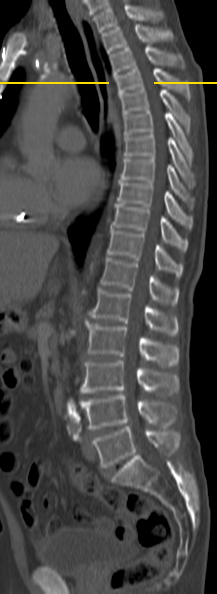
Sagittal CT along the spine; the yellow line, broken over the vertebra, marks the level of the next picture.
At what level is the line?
The slice is at T4.
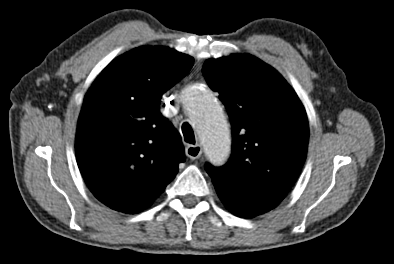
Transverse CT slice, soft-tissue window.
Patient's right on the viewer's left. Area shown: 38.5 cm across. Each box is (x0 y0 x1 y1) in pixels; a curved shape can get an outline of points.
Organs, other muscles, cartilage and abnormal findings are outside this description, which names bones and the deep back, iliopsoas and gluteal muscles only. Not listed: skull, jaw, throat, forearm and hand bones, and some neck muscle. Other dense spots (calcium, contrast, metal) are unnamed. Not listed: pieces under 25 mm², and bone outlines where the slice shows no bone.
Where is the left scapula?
Outline 338,155 349,157 350,161 336,170 332,187 307,213 303,230 295,231 294,229 303,221 306,211 330,186 334,168 333,161.
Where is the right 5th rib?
At (132 189 173 220).
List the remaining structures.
T4 vertebra: (172 165 208 195) and outline 172,201 183,209 194,209 196,206 208,204 208,209 195,215 192,219 189,238 187,238 186,219 179,211 170,206
Left 5th rib: outline 210,198 218,208 235,218 249,221 251,226 226,223 213,208
Left 3rd rib: (292 78 316 124)
Sternum: (183 37 216 57)
Left deep back muscles: (193 216 226 240)
Left 4th rib: (289 164 309 206)
Right 3rd rib: (86 50 117 88) and (76 95 82 101)
Part of T5: (173 199 182 205) and (210 216 220 223) and (158 213 166 218) and (198 202 206 205)
Right scapula: outline 40,146 51,148 50,174 54,183 67,196 73,208 74,221 78,229 70,226 69,204 65,196 52,184 48,175 47,161 35,151
Right 4th rib: outline 67,150 71,150 74,156 86,198 81,194 73,180
Right deep back muscles: (149 215 183 237)